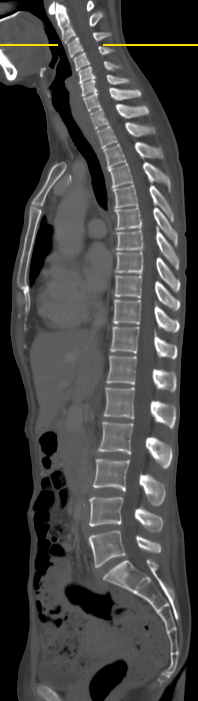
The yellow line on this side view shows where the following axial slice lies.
Level: C3.
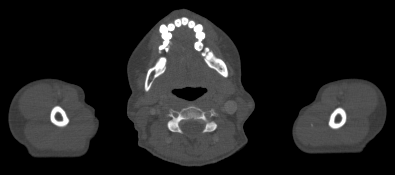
Transverse CT slice, bone window.
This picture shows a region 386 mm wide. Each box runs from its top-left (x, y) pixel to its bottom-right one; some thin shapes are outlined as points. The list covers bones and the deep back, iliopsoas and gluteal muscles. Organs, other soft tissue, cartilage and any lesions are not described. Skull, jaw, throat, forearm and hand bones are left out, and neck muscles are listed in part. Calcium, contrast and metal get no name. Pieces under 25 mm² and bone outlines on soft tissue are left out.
Structures:
C3: (168, 106) to (216, 133) and (207, 110) to (216, 116)
Left humerus: (328, 106) to (346, 129)
Right humerus: (50, 105) to (68, 127)